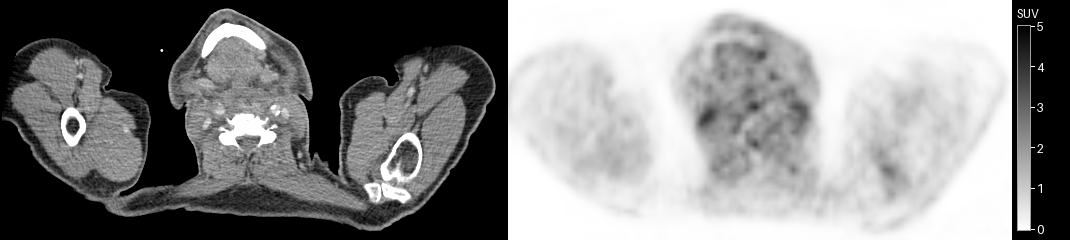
FDG PET/CT, axial slice; left: CT; right: PET, darker meaning more uptake.
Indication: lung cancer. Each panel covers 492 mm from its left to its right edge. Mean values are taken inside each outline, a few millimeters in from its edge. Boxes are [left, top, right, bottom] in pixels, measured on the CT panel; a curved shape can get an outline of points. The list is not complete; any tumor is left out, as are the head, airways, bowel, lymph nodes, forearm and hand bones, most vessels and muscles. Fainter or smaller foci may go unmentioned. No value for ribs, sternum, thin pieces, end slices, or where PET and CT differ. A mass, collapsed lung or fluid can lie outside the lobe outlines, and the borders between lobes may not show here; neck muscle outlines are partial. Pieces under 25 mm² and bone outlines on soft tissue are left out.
Level of the middle cervical spine.
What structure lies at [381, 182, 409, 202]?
Left scapula, SUVmean 1.3.
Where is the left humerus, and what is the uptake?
At [381, 132, 421, 186]; SUVmean 0.8.
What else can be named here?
Cervical vertebra: [220, 115, 276, 146]; SUVmean 1.9
Right humerus: [61, 107, 85, 147]; SUVmean 0.9
Left clavicle: [364, 184, 380, 201]